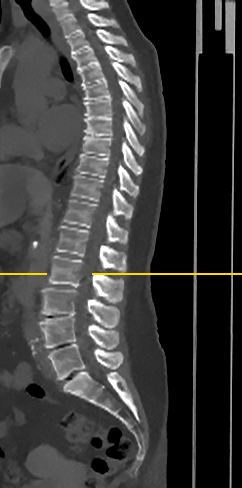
The yellow line on this side view shows where the following axial slice lies.
The line runs through the body of L2.
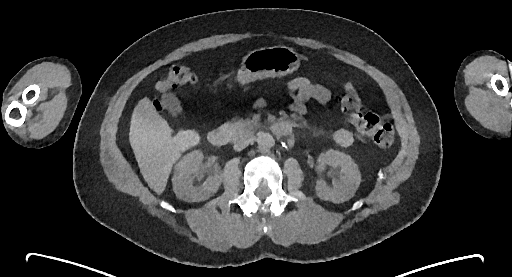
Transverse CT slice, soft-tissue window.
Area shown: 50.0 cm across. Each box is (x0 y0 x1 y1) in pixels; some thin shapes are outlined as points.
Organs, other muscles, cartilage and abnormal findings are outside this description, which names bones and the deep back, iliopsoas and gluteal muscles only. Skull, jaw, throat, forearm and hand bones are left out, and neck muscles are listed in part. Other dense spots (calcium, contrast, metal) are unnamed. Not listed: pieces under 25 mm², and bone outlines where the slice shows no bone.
[{"structure": "part of L1", "location": "(251 204 256 212) and (271 203 274 211)"}, {"structure": "L2 vertebra", "location": "(229 156 296 215)"}, {"structure": "left 12th rib", "location": "(352 201 360 209)"}, {"structure": "right 12th rib", "location": "(161 203 174 211)"}, {"structure": "left deep back muscles", "location": "(272 204 334 243)"}, {"structure": "right deep back muscles", "location": "(191 209 259 246)"}, {"structure": "left psoas", "location": "(283 159 300 191)"}, {"structure": "right psoas", "location": "(223 161 240 194)"}]